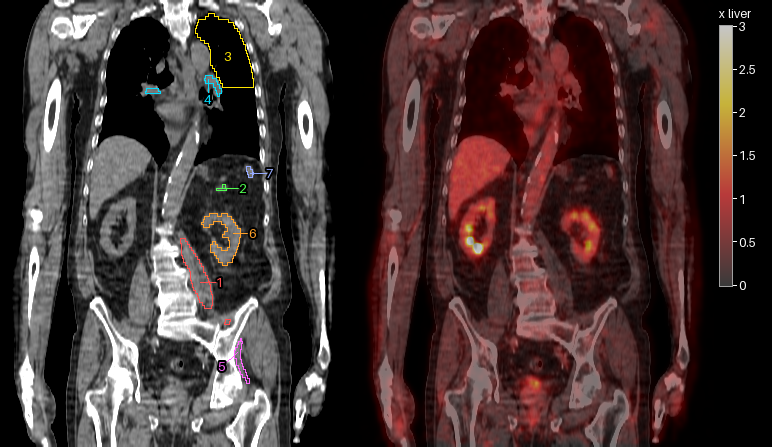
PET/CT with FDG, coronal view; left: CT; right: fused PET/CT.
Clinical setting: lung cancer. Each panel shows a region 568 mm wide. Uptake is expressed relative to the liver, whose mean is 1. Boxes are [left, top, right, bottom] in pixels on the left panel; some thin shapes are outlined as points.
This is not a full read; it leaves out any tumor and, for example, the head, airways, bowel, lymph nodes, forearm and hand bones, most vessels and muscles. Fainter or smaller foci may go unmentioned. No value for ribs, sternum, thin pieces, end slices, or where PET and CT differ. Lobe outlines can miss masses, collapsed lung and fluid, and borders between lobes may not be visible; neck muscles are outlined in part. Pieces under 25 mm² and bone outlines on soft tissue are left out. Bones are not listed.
The plane lies in the middle of the trunk.
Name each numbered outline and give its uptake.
1: left psoas and iliacus, mean uptake 0.2 times the liver's
2: pancreas
3: left upper lobe, mean uptake 0.3 times the liver's
4: pulmonary artery
5: left gluteus minimus
6: left kidney, mean uptake 1.2 times the liver's
7: spleen
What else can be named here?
Right adrenal gland: [140, 172, 145, 177]
Right kidney: [100, 197, 136, 258]; mean uptake 1.3 times the liver's
Liver: [89, 134, 150, 218]; mean uptake on this slice 1.0 times the whole liver's mean
Left lower lobe: [195, 88, 258, 162]; mean uptake 0.2 times the liver's
Right lower lobe: [98, 103, 168, 165]; mean uptake 0.3 times the liver's
Right middle lobe: [106, 91, 150, 108]; mean uptake 0.3 times the liver's
Right upper lobe: [106, 19, 168, 93]; mean uptake 0.3 times the liver's
Stomach: [198, 166, 209, 174]
Left atrium: [162, 103, 184, 121]
Aorta: outline 195,116 197,116 197,152 194,162 186,175 183,190 180,191 179,199 174,206 174,212 168,218 163,218 162,206 164,205 170,172 176,165 188,131 194,124 and [191, 41, 209, 74]; mean uptake 0.8 times the liver's
Portal and splenic vein: [219, 178, 226, 180]
Left gluteus medius: [243, 309, 275, 387]; mean uptake 0.3 times the liver's
Right gluteus medius: [76, 313, 99, 393]; mean uptake 0.4 times the liver's
Right gluteus minimus: outline 101,328 107,331 111,341 112,358 108,371 99,381 97,387 92,390 93,381 98,377 104,358; mean uptake 0.4 times the liver's
Right iliopsoas: [115, 266, 152, 340]; mean uptake 0.3 times the liver's
Increased uptake in or close to the left kidney lies at [228, 244, 230, 246]; peak uptake 2.1 times the liver's mean. On PET there is increased uptake at [107, 225, 113, 230] and [107, 238, 123, 252], in or next to the right kidney (brightest of these: peak over 3 x liver, where the scale ends).